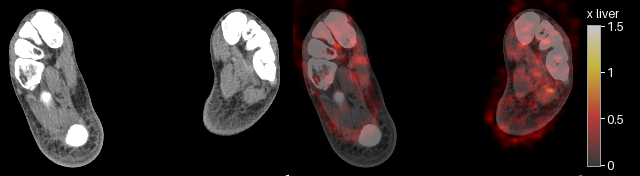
PET/CT with FDG, axial view; CT on the left, PET fused with CT on the right.
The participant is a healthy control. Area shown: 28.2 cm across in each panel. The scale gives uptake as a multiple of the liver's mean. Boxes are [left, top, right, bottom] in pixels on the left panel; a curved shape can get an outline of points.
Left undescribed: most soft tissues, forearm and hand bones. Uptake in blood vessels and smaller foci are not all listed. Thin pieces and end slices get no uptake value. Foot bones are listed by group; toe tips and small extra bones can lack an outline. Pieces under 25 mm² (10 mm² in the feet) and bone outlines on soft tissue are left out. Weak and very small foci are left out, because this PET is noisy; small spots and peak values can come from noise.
The slice passes through the ankles or feet.
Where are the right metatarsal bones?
At [20, 22, 32, 34] and [34, 12, 52, 19].
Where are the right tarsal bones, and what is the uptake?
At [15, 18, 62, 90] and [64, 124, 87, 146] and [41, 92, 51, 108]; mean uptake 0.1 times the liver's.
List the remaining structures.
Left tarsal and metatarsal bones: [222, 12, 275, 82]; mean uptake 0.2 times the liver's